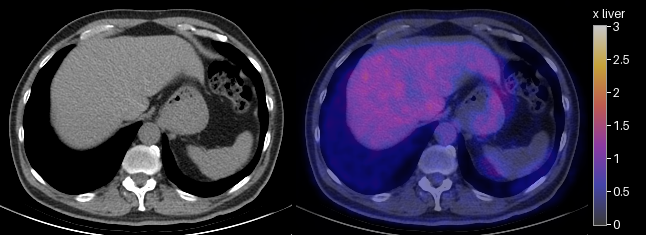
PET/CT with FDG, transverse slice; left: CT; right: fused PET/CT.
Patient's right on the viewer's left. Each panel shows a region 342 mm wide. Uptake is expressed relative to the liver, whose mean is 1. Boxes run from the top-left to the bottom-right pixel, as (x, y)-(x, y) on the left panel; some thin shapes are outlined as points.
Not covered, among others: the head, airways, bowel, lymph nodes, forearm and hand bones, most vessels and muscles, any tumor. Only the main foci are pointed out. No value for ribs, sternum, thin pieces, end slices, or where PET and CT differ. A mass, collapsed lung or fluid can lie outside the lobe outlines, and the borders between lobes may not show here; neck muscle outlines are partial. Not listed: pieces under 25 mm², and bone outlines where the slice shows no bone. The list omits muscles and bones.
Level of the lung bases and upper abdomen.
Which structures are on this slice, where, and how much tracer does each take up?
| Structure | Location | Uptake |
|---|---|---|
| liver | (51, 36)-(203, 143) | mean uptake on this slice 1.0 times the whole liver's mean |
| lower lobe of the left lung | outline (240, 64) (251, 64) (257, 70) (266, 102) (267, 128) (257, 163) (248, 174) (216, 195) (200, 196) (187, 192) (173, 182) (165, 170) (164, 136) (178, 172) (201, 183) (217, 182) (239, 173) (251, 163) (258, 151) (261, 133) (259, 95) (254, 79) | - |
| lower lobe of the right lung | outline (68, 46) (72, 46) (59, 61) (48, 84) (48, 124) (57, 140) (69, 150) (86, 152) (102, 146) (122, 129) (140, 123) (112, 177) (98, 187) (79, 193) (60, 191) (46, 181) (32, 167) (24, 143) (24, 111) (37, 74) (51, 57) | about 0.5 x liver |
| upper lobe of the left lung | (213, 42)-(250, 63) | - |
| spleen | (187, 132)-(250, 178) | - |
| stomach with its contents | (160, 86)-(208, 133) | about 0.6 x liver |
| aorta | (137, 123)-(161, 143) | about 0.7 x liver |
| IVC | (121, 109)-(132, 119) | - |